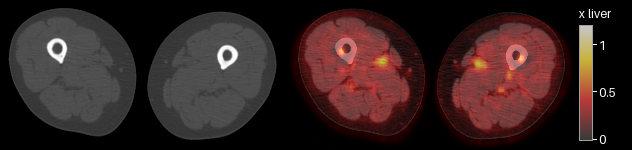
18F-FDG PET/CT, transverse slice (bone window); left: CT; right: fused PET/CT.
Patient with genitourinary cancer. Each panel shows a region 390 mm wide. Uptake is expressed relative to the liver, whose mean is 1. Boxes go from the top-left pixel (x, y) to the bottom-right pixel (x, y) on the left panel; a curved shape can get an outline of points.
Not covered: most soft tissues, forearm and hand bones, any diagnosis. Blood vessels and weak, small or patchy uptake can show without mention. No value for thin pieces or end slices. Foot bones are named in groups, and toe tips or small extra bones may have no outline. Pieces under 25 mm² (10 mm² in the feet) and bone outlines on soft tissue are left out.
The slice passes through the thighs.
Outlined structures:
- Left femur: (216, 44) to (238, 69); mean uptake 0.3 times the liver's
- Right femur: (46, 37) to (67, 63); mean uptake 0.3 times the liver's